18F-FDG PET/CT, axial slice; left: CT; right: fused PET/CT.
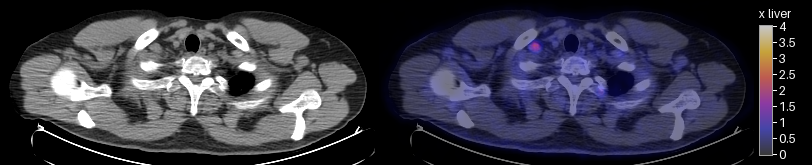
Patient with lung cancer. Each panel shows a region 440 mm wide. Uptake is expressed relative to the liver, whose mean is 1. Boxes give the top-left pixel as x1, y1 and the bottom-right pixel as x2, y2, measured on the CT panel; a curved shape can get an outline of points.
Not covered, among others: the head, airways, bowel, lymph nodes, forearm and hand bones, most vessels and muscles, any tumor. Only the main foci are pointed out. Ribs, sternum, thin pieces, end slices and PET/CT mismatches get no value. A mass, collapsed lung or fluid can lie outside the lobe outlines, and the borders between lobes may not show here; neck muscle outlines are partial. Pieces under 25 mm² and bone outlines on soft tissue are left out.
Lower neck and top of the chest.
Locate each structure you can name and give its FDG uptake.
| Structure | Location | Uptake |
|---|---|---|
| left upper lobe | x1=230 y1=72 x2=253 y2=94 | - |
| left thyroid lobe | x1=194 y1=30 x2=207 y2=39 | - |
| right thyroid lobe | x1=177 y1=28 x2=193 y2=39 | - |
| left deep back muscles | x1=200 y1=92 x2=221 y2=116 | mean uptake 0.4 times the liver's |
| right deep back muscles | x1=166 y1=89 x2=188 y2=113 | mean uptake 0.4 times the liver's |
| left clavicle | x1=228 y1=33 x2=249 y2=52 | - |
| right clavicle | x1=135 y1=30 x2=156 y2=52 | - |
| right humerus | x1=50 y1=67 x2=82 y2=98 | mean uptake 0.2 times the liver's |
| left scapula | x1=279 y1=89 x2=320 y2=139 | mean uptake 0.4 times the liver's |
| right scapula | x1=70 y1=82 x2=110 y2=101 and x1=76 y1=111 x2=93 y2=126 | mean uptake 0.4 times the liver's |
| vertebrae (parts of two levels) | x1=182 y1=56 x2=210 y2=74 and outline 180,77 187,78 193,85 199,85 203,81 211,84 200,93 194,114 190,111 192,104 190,93 180,82 and x1=204 y1=78 x2=223 y2=95 and x1=167 y1=82 x2=178 y2=91 | mean uptake 0.6 times the liver's |
| right ribs | x1=141 y1=62 x2=159 y2=70 and x1=134 y1=77 x2=172 y2=89 | - |
| left ribs | x1=239 y1=60 x2=254 y2=71 and x1=216 y1=77 x2=226 y2=88 and x1=255 y1=80 x2=270 y2=90 and x1=244 y1=102 x2=256 y2=106 | - |
There is a focus of increased uptake in the lower neck or upper chest, right of the midline, next to the right clavicle (peak uptake 2.0 times the liver's mean), at x1=153 y1=42 x2=159 y2=49.